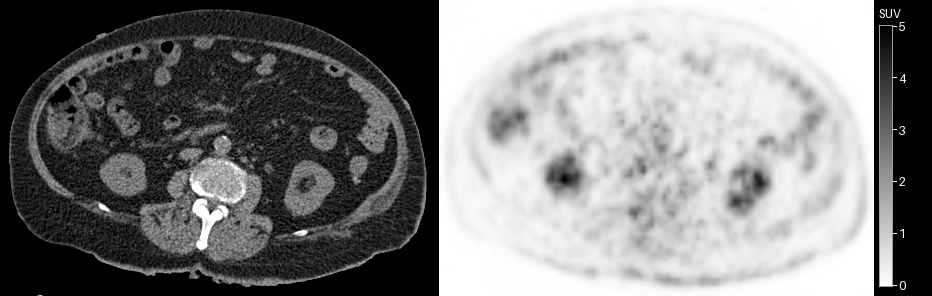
PET/CT with FDG, transverse slice; CT on the left, PET in inverted gray scale on the right.
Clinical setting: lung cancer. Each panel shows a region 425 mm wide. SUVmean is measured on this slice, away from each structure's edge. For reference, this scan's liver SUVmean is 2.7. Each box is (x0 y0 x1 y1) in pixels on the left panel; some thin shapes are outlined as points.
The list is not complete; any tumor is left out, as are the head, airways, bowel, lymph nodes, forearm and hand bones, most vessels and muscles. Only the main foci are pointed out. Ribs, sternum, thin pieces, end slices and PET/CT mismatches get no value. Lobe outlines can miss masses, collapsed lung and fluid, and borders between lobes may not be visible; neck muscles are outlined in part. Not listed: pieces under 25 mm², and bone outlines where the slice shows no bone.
The slice passes through the abdomen.
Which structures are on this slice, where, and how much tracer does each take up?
[{"structure": "left kidney", "location": "(285 161 333 214)", "uptake": "SUVmean about 2.8, similar to the liver"}, {"structure": "right kidney", "location": "(100 153 145 195)", "uptake": "SUVmean about 3.0, similar to the liver"}, {"structure": "aorta", "location": "(213 135 230 154)", "uptake": "SUVmean about 2.0, below the liver"}, {"structure": "inferior vena cava", "location": "(180 147 201 159)"}, {"structure": "left deep back muscles", "location": "(211 220 261 259)", "uptake": "SUVmean about 1.0"}, {"structure": "right deep back muscles", "location": "(145 212 198 249)", "uptake": "SUVmean about 0.8"}, {"structure": "left psoas", "location": "(242 175 259 212)", "uptake": "SUVmean about 1.1"}, {"structure": "right psoas", "location": "(168 170 187 197)", "uptake": "SUVmean about 0.8"}, {"structure": "vertebrae (parts of two levels)", "location": "(193 184 202 194) and (193 200 205 211) and (197 206 221 248) and (220 206 227 215)"}, {"structure": "right rib", "location": "(99 203 107 209)"}, {"structure": "left rib", "location": "(294 230 307 234)"}]
On PET there is increased uptake at (317 175 323 185), in or next to the left kidney (peak SUV 4.6 in this picture). On PET there is increased uptake at (120 173 132 183), in or next to the right kidney (peak over SUV 5, where the scale ends).